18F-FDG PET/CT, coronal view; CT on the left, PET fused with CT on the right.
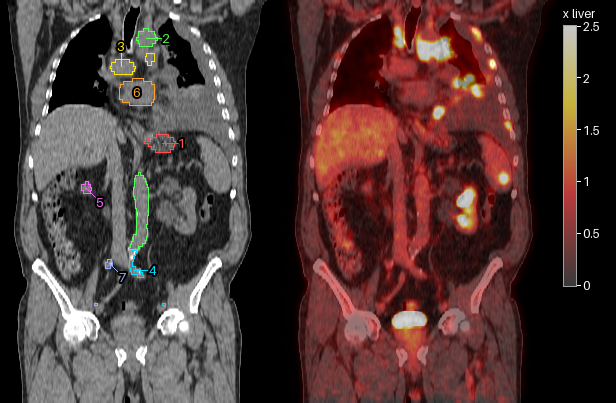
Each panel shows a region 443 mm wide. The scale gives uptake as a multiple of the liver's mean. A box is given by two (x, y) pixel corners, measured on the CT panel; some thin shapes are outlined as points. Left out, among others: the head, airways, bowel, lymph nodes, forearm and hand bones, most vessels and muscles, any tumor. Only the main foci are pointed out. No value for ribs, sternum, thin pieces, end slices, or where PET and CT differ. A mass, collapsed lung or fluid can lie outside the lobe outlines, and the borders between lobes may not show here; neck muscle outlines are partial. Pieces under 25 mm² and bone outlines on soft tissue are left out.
The plane lies in the middle of the trunk.
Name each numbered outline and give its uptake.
1: stomach, mean uptake 0.6 times the liver's
2: aorta, mean uptake 0.8 times the liver's
3: pulmonary artery, mean uptake 0.8 times the liver's
4: left iliac or femoral artery
5: right kidney
6: left atrium, mean uptake 0.6 times the liver's
7: right iliac artery
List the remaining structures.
Left adrenal gland: (155, 162)-(167, 171)
Urinary bladder: (111, 316)-(144, 333); peak over 2.5 x liver, where the scale ends
Left kidney: (169, 187)-(195, 233) and (165, 181)-(179, 199); over 2.5 x liver, where the scale ends
Liver: (34, 103)-(116, 190) and (118, 134)-(124, 143); mean uptake on this slice 1.1 times the whole liver's mean
Right lower lobe: (49, 97)-(105, 108)
Right middle lobe: (51, 75)-(105, 99); mean uptake 0.3 times the liver's
Right upper lobe: (56, 16)-(111, 77); mean uptake 0.3 times the liver's
Spleen: (196, 137)-(230, 193); mean uptake 0.8 times the liver's away from the focus
Left common iliac vein: (117, 256)-(128, 268)
Left iliac or femoral vein: (157, 303)-(165, 311)
Right iliac vein: (95, 303)-(102, 311)
Right common iliac vein: (111, 253)-(119, 258)
Inferior vena cava: (106, 128)-(125, 252); mean uptake 0.8 times the liver's
Portal and splenic vein: (178, 162)-(184, 165)
Left gluteus medius: (213, 291)-(222, 308)
Right gluteus medius: (26, 284)-(42, 330); mean uptake 0.4 times the liver's
Left gluteus minimus: (202, 278)-(217, 318); mean uptake 0.3 times the liver's
Right gluteus minimus: (39, 278)-(55, 318); mean uptake 0.4 times the liver's
Left iliopsoas: (168, 269)-(204, 311) and (188, 325)-(202, 349); mean uptake 0.4 times the liver's
Right iliopsoas: (60, 275)-(95, 311) and (59, 344)-(69, 361); mean uptake 0.4 times the liver's
Left ilium: outline (212, 259) (220, 259) (219, 268) (214, 269) (209, 280) (202, 287) (196, 311) (191, 311) (191, 294) (201, 283) (207, 271) (207, 266) (210, 265); mean uptake 0.6 times the liver's
Left hip bone around the acetabulum: (158, 309)-(181, 333); mean uptake 0.5 times the liver's
Left pubic bone: (136, 347)-(146, 365)
Right ilium and acetabulum: outline (36, 259) (41, 259) (44, 262) (50, 277) (54, 278) (58, 286) (61, 287) (76, 312) (90, 312) (90, 315) (94, 316) (99, 325) (98, 333) (94, 340) (89, 340) (80, 324) (63, 318) (61, 306) (51, 287) (45, 278) (37, 274) (32, 268); mean uptake 0.6 times the liver's
Right pubic bone: (116, 350)-(125, 365)
Left clavicle: (174, 0)-(180, 2)
Left femur: (178, 319)-(188, 333)
Right femur: (63, 322)-(85, 343); mean uptake 0.4 times the liver's
Right ribs: (90, 16)-(99, 21) and (71, 28)-(78, 36) and (60, 44)-(66, 52) and (53, 59)-(58, 68) and (50, 75)-(54, 80) and (46, 91)-(51, 99) and (43, 106)-(47, 115) and (35, 125)-(39, 133) and (29, 156)-(32, 168) and (32, 194)-(36, 199)
Left ribs: (169, 12)-(178, 21) and (191, 28)-(199, 36) and (204, 44)-(209, 52) and (210, 59)-(214, 68) and (214, 78)-(219, 86) and (218, 94)-(223, 102) and (223, 109)-(228, 118) and (229, 128)-(233, 140) and (233, 156)-(236, 165) and (231, 191)-(235, 199)
Increased uptake in or close to the left kidney lies at (176, 191)-(192, 205), (177, 216)-(187, 224) and (185, 209)-(188, 211); brightest of these: peak over 2.5 x liver, where the scale ends.
Increased uptake in the chest, left of the midline, next to the aorta and the pulmonary artery covers (136, 37)-(171, 61) (peak over 2.5 x liver, where the scale ends). A focus of increased uptake lies in the lower chest or upper abdomen, left of the midline, at (152, 106)-(162, 118); peak over 2.5 x liver, where the scale ends. There is a focus of increased uptake in the spleen (peak over 2.5 x liver, where the scale ends), at (218, 175)-(226, 183). There is a focus of increased uptake in the chest, right of the midline, next to the right upper lobe (peak over 2.5 x liver, where the scale ends), at (113, 25)-(124, 46). A focus of increased uptake lies in the chest, left of the midline, at (171, 75)-(201, 96); peak over 2.5 x liver, where the scale ends. There is a focus of increased uptake at the edge of a left rib (peak over 2.5 x liver, where the scale ends), at (207, 59)-(214, 68).